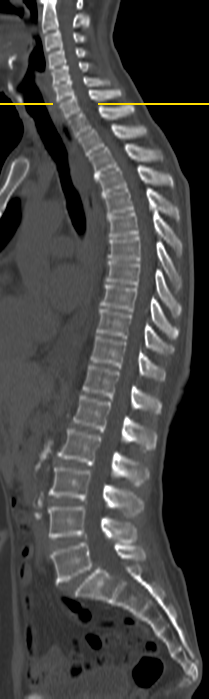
Sagittal CT along the spine; the yellow line, broken over the vertebra, marks the level of the next picture.
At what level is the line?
The line runs through the body of C7.
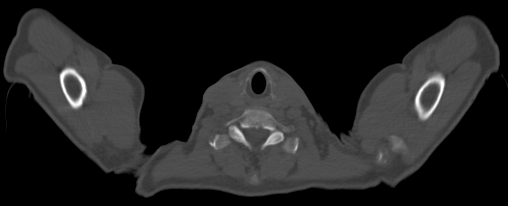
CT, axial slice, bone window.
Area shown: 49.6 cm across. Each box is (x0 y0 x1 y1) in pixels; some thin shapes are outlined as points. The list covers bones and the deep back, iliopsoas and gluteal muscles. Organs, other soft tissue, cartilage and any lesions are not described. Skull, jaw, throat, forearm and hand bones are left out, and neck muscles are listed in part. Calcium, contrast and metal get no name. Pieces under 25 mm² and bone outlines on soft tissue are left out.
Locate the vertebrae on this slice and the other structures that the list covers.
[{"structure": "C7 vertebra", "location": "(224 110 293 149)"}, {"structure": "part of T1", "location": "(211 135 228 149) and (283 138 297 152)"}, {"structure": "left humerus", "location": "(415 71 445 120)"}, {"structure": "right humerus", "location": "(59 65 86 109)"}, {"structure": "left scapula", "location": "(393 138 404 148)"}, {"structure": "left deep back muscles (part)", "location": "(261 148 290 177)"}, {"structure": "right deep back muscles (part)", "location": "(218 147 247 174)"}]